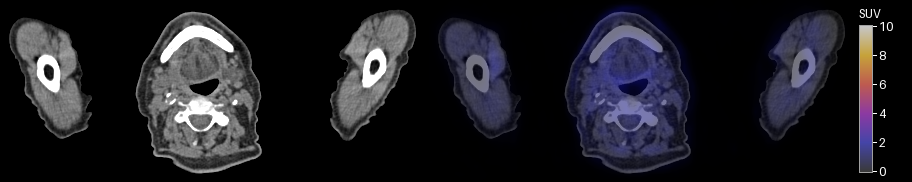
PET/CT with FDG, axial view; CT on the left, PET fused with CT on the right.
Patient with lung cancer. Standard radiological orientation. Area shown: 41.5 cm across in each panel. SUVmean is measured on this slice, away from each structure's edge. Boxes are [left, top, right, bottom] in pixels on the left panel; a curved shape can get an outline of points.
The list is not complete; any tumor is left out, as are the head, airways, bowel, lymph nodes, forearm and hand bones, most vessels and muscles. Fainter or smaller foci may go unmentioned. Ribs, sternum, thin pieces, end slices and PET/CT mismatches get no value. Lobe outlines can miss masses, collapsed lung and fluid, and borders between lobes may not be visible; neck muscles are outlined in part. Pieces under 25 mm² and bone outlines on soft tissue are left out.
Level of the middle cervical spine.
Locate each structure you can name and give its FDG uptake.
[{"structure": "left humerus", "location": "[362, 48, 385, 88]", "uptake": "SUVmean 0.6"}, {"structure": "right humerus", "location": "[37, 54, 59, 92]", "uptake": "SUVmean 0.3"}, {"structure": "cervical vertebra", "location": "[175, 99, 228, 130]"}]